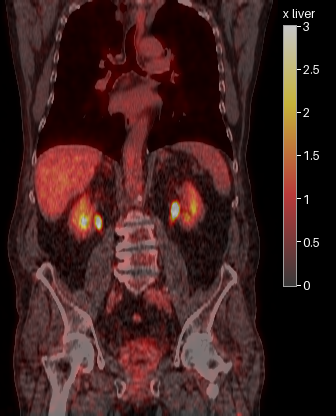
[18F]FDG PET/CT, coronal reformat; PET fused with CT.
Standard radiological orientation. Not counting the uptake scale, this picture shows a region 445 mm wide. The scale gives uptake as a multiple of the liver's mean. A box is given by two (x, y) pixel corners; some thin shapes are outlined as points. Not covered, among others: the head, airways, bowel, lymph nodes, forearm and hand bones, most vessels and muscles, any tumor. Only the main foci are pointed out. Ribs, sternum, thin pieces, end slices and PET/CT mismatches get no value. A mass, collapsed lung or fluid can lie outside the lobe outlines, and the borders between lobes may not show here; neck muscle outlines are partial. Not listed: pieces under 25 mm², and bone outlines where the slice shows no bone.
The plane lies in the middle of the trunk.
Outlined structures:
- Left adrenal gland: (156, 163)-(160, 171)
- Right adrenal gland: (100, 156)-(109, 168)
- Urinary bladder: (125, 341)-(154, 352); peak uptake 1.0 times the liver's mean
- Left kidney: (177, 181)-(205, 230); mean uptake 1.1 times the liver's
- Right kidney: (67, 197)-(95, 237); mean uptake 1.2 times the liver's
- Liver: (35, 144)-(101, 221); here 1.1 times the whole liver's mean
- Left lower lobe: (149, 78)-(232, 155); mean uptake 0.2 times the liver's
- Right lower lobe: (37, 94)-(124, 159); mean uptake 0.2 times the liver's
- Right middle lobe: (50, 78)-(102, 115); mean uptake 0.2 times the liver's
- Left upper lobe: (153, 0)-(218, 96); mean uptake 0.2 times the liver's
- Right upper lobe: (56, 0)-(121, 80); mean uptake 0.2 times the liver's
- Spleen: (172, 141)-(229, 193); mean uptake 0.6 times the liver's
- Stomach: (159, 153)-(169, 159)
- Left atrium: (113, 91)-(146, 115); mean uptake 0.7 times the liver's
- Aorta: (123, 116)-(148, 193) and (140, 38)-(162, 55); mean uptake 0.7 times the liver's
- Left iliac artery: (162, 288)-(169, 299)
- Left iliac vein: (144, 288)-(171, 315); mean uptake 0.7 times the liver's
- Right iliac vein: (106, 291)-(115, 309)
- Portal and splenic vein: (192, 166)-(199, 174)
- Pulmonary artery: (149, 63)-(169, 74) and (102, 81)-(107, 83); mean uptake 0.6 times the liver's
- Left gluteus medius: (229, 285)-(250, 346); mean uptake 0.2 times the liver's
- Right gluteus medius: (23, 285)-(47, 356); mean uptake 0.2 times the liver's
- Left gluteus minimus: (214, 300)-(229, 349); mean uptake 0.2 times the liver's
- Right gluteus minimus: (45, 294)-(62, 349); mean uptake 0.2 times the liver's
- Left iliopsoas: outline (157, 225) (162, 225) (164, 234) (180, 253) (189, 294) (194, 294) (195, 291) (207, 288) (215, 275) (219, 275) (219, 284) (213, 296) (203, 302) (199, 309) (195, 309) (185, 321) (181, 321) (179, 318) (165, 284); mean uptake 0.2 times the liver's
- Right iliopsoas: outline (108, 228) (111, 231) (113, 244) (111, 274) (106, 290) (97, 303) (93, 315) (88, 315) (87, 312) (84, 312) (79, 306) (75, 306) (74, 302) (71, 302) (61, 293) (59, 282) (68, 291) (84, 290) (86, 287) (86, 272) (92, 253); mean uptake 0.2 times the liver's
- Left ilium and acetabulum: outline (225, 263) (235, 272) (236, 281) (235, 284) (228, 288) (218, 303) (210, 325) (212, 340) (209, 343) (193, 343) (192, 346) (180, 353) (178, 365) (173, 365) (185, 322) (189, 316) (192, 316) (196, 310) (203, 306) (203, 303) (206, 303) (207, 300) (214, 296) (220, 284) (221, 269); mean uptake 0.2 times the liver's
- Left inferior pubic (ischiopubic) ramus: (150, 378)-(159, 396)
- Right ilium and acetabulum: outline (42, 263) (49, 263) (52, 266) (55, 284) (62, 296) (69, 300) (70, 303) (74, 303) (74, 306) (78, 307) (79, 310) (84, 310) (89, 316) (99, 352) (104, 360) (102, 368) (97, 365) (97, 357) (92, 356) (90, 350) (83, 346) (82, 343) (64, 343) (65, 328) (59, 307) (48, 288) (37, 277) (37, 269) (41, 268); mean uptake 0.3 times the liver's
- Right inferior pubic (ischiopubic) ramus: (114, 378)-(125, 396)
- Left femur: (181, 338)-(230, 399); mean uptake 0.1 times the liver's
- Right femur: (42, 338)-(93, 415); mean uptake 0.2 times the liver's
- Vertebrae (parts of five levels): (136, 0)-(141, 2) and (124, 213)-(146, 221) and (116, 225)-(155, 249) and (117, 250)-(156, 271) and (115, 272)-(153, 293); mean uptake 0.5 times the liver's
- Right ribs: (69, 6)-(79, 12) and (61, 19)-(66, 24) and (56, 31)-(60, 40) and (53, 53)-(58, 62) and (50, 72)-(55, 83) and (48, 94)-(52, 105) and (39, 119)-(44, 130) and (32, 150)-(35, 165) and (29, 191)-(33, 202)
- Left ribs: (179, 0)-(190, 5) and (199, 13)-(208, 18) and (213, 28)-(218, 37) and (216, 44)-(221, 52) and (218, 63)-(223, 71) and (219, 81)-(224, 93) and (219, 103)-(224, 112) and (227, 128)-(232, 140) and (233, 160)-(237, 171) and (232, 197)-(237, 205)
On PET there is increased uptake at (171, 203)-(178, 218), in or next to the left kidney (peak above 3 times the liver's mean, the top of the scale). Increased uptake in or close to the right kidney lies at (80, 216)-(88, 227) and (95, 216)-(101, 227); brightest of these: peak above 3 times the liver's mean, the top of the scale.